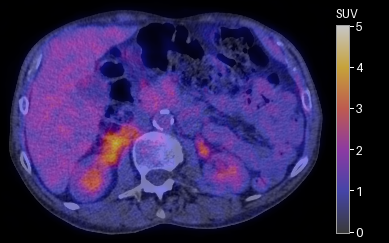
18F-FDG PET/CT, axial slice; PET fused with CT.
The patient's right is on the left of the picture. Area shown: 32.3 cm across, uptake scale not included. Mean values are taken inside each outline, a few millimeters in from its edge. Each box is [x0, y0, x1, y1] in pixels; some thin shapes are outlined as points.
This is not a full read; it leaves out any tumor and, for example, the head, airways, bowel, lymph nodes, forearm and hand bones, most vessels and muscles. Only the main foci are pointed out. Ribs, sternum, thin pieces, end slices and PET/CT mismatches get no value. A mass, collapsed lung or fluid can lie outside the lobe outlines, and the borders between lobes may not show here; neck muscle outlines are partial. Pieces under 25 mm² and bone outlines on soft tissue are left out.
The slice passes through the abdomen.
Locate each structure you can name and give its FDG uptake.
The gallbladder is at [76, 74, 108, 105], SUVmean 1.3. Left kidney [203, 154, 248, 191]: SUVmean 1.9. Right kidney [70, 155, 111, 200]: SUVmean 2.2. Liver [26, 26, 136, 193]: SUVmean 1.7. The pancreas is at [140, 77, 177, 106], SUVmean 1.8. The aorta is at [153, 111, 172, 128], SUVmean 1.3. The inferior vena cava is at [132, 115, 148, 128]. The left deep back muscles are at [167, 192, 231, 222], SUVmean 0.5. Right deep back muscles, [87, 197, 156, 225], SUVmean 0.6. The left psoas is at [184, 144, 200, 179], SUVmean 0.7. Right psoas [118, 152, 132, 187]: SUVmean 0.9. Vertebrae (parts of two levels) [120, 132, 182, 199] and [157, 211, 163, 216]: SUVmean 1.1. The right ribs are at [20, 97, 28, 113] and [20, 152, 29, 173] and [64, 203, 77, 208]. The left ribs are at [301, 89, 311, 110] and [292, 157, 306, 176] and [247, 195, 260, 199].